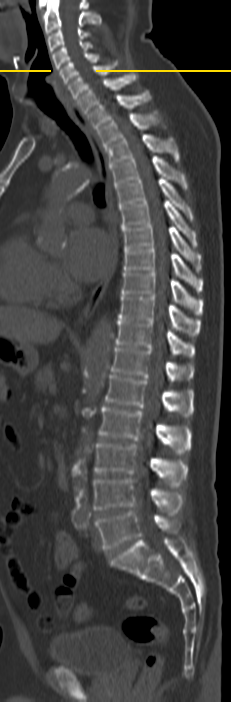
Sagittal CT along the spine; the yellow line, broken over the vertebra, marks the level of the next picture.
The line crosses the C5 vertebral body.
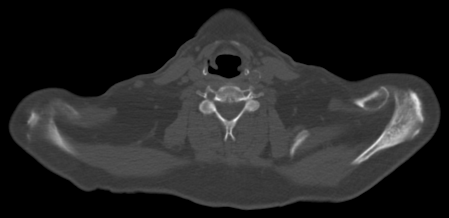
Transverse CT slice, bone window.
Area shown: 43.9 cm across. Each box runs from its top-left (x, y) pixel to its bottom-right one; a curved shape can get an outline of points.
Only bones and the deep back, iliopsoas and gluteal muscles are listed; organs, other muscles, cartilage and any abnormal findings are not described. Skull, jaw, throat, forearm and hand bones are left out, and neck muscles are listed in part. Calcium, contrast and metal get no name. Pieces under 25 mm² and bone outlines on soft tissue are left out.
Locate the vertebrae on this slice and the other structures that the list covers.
On this slice:
- C5 vertebra: (197, 85) to (262, 109)
- Part of C6: outline (206, 99) (212, 102) (216, 111) (227, 121) (236, 118) (243, 109) (256, 109) (254, 111) (246, 109) (231, 129) (234, 140) (229, 135) (224, 140) (226, 127) (221, 119) (214, 112) (204, 114) (200, 109) (201, 102) and (247, 102) to (254, 106)
- Left clavicle: (353, 87) to (388, 108)
- Right clavicle: (64, 105) to (78, 114)
- Left scapula: outline (408, 90) (417, 95) (421, 104) (423, 119) (418, 132) (351, 165) (392, 120) (397, 107) (394, 92) (402, 94) and (291, 137) to (303, 154)
- Right scapula: outline (49, 119) (77, 155) (61, 150) (45, 138) (45, 125) and (28, 111) to (40, 127)
- Left deep back muscles (part): (238, 127) to (262, 154)
- Right deep back muscles (part): (192, 129) to (216, 152)